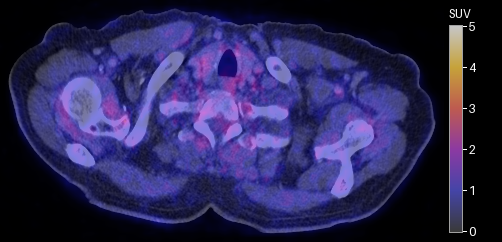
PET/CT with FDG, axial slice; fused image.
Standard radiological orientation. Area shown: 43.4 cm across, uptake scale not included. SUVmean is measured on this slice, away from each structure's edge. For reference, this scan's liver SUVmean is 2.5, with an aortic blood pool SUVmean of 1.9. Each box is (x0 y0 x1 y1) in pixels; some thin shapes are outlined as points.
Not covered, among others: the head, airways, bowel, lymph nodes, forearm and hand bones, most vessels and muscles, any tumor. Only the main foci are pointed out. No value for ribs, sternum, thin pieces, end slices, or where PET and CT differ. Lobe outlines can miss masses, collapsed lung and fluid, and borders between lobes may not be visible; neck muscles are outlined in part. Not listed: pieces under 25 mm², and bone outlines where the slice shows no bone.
Level of the thoracic inlet.
[{"structure": "left thyroid lobe", "location": "(236 52 252 84)"}, {"structure": "right thyroid lobe", "location": "(202 51 220 83)", "uptake": "SUVmean 1.5, below the liver"}, {"structure": "left deep back muscles", "location": "(221 144 252 173)", "uptake": "SUVmean 1.2"}, {"structure": "right deep back muscles", "location": "(181 137 209 167)", "uptake": "SUVmean 1.0"}, {"structure": "left clavicle", "location": "(266 57 290 84)", "uptake": "SUVmean 0.9"}, {"structure": "right clavicle", "location": "outline 173,52 182,53 182,60 148,98 148,86 153,75 and (123 114 147 146)", "uptake": "SUVmean 0.8"}, {"structure": "right humerus", "location": "(60 77 103 123)", "uptake": "SUVmean 0.7"}, {"structure": "left scapula", "location": "(315 119 373 197)", "uptake": "SUVmean 1.1"}, {"structure": "right scapula", "location": "(77 111 129 141) and (65 144 93 165)", "uptake": "SUVmean 1.1"}, {"structure": "vertebrae (parts of two levels)", "location": "(199 99 237 120) and (193 122 215 147) and (219 124 240 144) and (178 130 191 141) and (238 133 254 149)", "uptake": "SUVmean 1.4"}, {"structure": "right rib", "location": "(161 101 191 115)"}, {"structure": "left ribs", "location": "(241 105 286 120) and (254 134 288 146)"}]